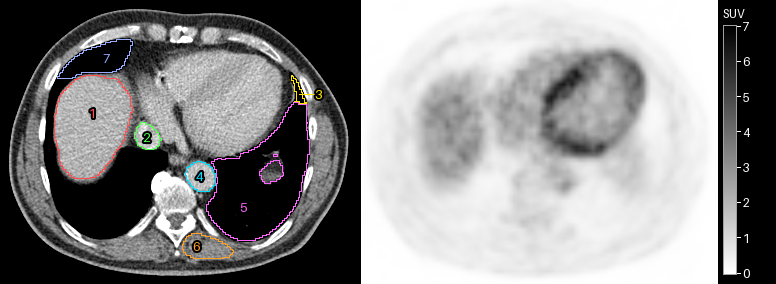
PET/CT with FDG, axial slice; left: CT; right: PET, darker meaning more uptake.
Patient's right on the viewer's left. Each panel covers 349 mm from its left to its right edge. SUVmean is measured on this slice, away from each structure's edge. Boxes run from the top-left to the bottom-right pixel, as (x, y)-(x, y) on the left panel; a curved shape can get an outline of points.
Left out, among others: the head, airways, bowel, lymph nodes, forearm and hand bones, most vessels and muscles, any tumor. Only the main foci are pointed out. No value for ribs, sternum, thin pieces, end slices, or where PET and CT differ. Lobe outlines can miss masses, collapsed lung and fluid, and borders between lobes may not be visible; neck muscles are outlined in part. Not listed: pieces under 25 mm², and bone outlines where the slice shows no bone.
Level of the lung bases and upper abdomen.
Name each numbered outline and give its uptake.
1: liver, SUVmean 2.5
2: inferior vena cava, SUVmean 2.0, below the liver
3: left upper lobe
4: aorta, SUVmean 2.1, below the liver
5: left lower lobe, SUVmean 0.5, well below the liver
6: left deep back muscles, SUVmean 0.6
7: right middle lobe, SUVmean 0.4, well below the liver
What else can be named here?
Right lower lobe: outline (56, 79) (68, 79) (56, 96) (52, 113) (55, 161) (63, 178) (76, 184) (98, 183) (113, 169) (125, 149) (159, 150) (165, 155) (164, 168) (150, 179) (150, 198) (144, 214) (121, 234) (105, 238) (83, 234) (57, 208) (45, 161) (46, 112); SUVmean 0.5, well below the liver
Myocardium: outline (248, 55) (266, 59) (278, 70) (282, 84) (278, 112) (269, 128) (252, 145) (235, 154) (211, 154) (196, 145) (186, 131) (183, 109) (219, 70); SUVmean 4.1, above the liver
Right atrium: (139, 90)-(172, 132); SUVmean 2.5, similar to the liver
Left ventricle: (196, 64)-(272, 140); SUVmean 2.4, similar to the liver
Right ventricle: (154, 49)-(247, 106); SUVmean 2.9, above the liver
Right deep back muscles: (116, 232)-(170, 257); SUVmean 0.6
Sternum: (171, 27)-(191, 42)
Vertebrae (parts of two levels): (159, 178)-(185, 189) and (156, 215)-(169, 225) and (182, 216)-(195, 225) and outline (157, 224) (167, 226) (171, 230) (179, 230) (190, 224) (193, 224) (195, 228) (186, 232) (176, 245) (169, 235) (162, 229) (157, 228)
Right ribs: (80, 36)-(96, 48) and (45, 66)-(58, 89) and (40, 119)-(45, 141) and (42, 169)-(48, 192) and (130, 208)-(156, 234) and (62, 223)-(93, 246)
Left ribs: (263, 44)-(281, 61) and (300, 79)-(312, 98) and (310, 118)-(315, 138) and (303, 167)-(312, 191) and (198, 212)-(213, 233) and (251, 221)-(290, 249)